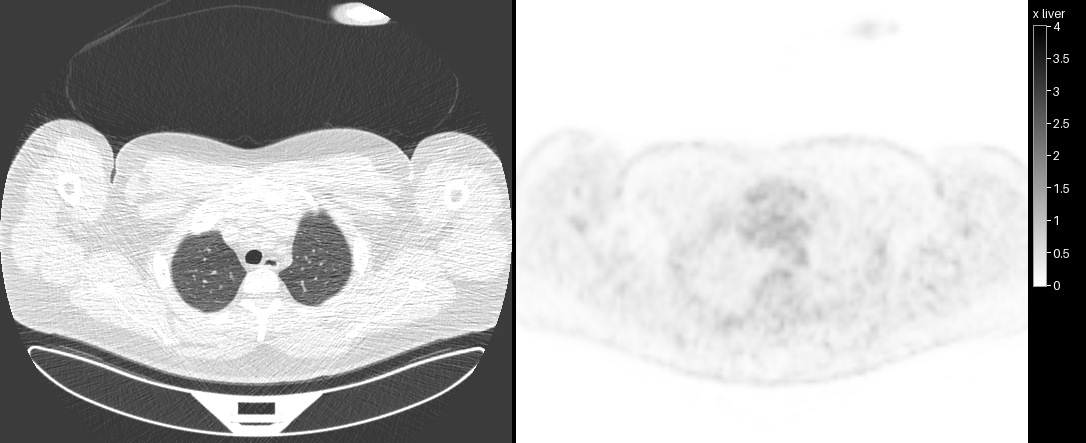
18F-FDG PET/CT, axial slice (lung window); CT on the left, PET in inverted gray scale on the right.
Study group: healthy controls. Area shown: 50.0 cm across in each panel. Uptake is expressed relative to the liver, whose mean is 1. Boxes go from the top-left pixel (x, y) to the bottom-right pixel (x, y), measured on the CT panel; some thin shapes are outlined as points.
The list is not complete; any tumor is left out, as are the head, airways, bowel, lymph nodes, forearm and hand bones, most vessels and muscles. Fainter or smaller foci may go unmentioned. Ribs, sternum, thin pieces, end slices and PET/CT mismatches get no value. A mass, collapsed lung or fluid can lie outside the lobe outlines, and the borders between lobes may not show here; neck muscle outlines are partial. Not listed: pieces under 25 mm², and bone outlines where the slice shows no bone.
Level of the thoracic inlet.
Left upper lobe (281, 222) to (349, 304): mean uptake 0.3 times the liver's. Right upper lobe, (173, 236) to (244, 310), mean uptake 0.3 times the liver's. The left deep back muscles are at (269, 311) to (300, 337), mean uptake 0.5 times the liver's. Right deep back muscles, (228, 312) to (257, 340), mean uptake 0.4 times the liver's. The left humerus is at (444, 180) to (468, 209), mean uptake 0.3 times the liver's. Right humerus, (57, 171) to (80, 204), mean uptake 0.3 times the liver's. Left scapula at outline (411, 279) (420, 280) (425, 285) (419, 290) (412, 291) (393, 312) (373, 320) (366, 320) (374, 319) (376, 316) (386, 313) (397, 306) (406, 295) and (347, 322) to (366, 336). The right scapula is at outline (108, 282) (113, 285) (119, 301) (132, 315) (144, 323) (156, 327) (171, 341) (166, 343) (152, 327) (137, 321) (126, 313) (112, 295) (98, 289) (99, 285). The sternum is at (222, 176) to (289, 204). Vertebrae (parts of two levels), (244, 269) to (277, 293) and (271, 298) to (279, 305) and (241, 300) to (253, 305) and outline (241, 303) (258, 309) (276, 308) (277, 306) (279, 308) (272, 311) (265, 320) (262, 339) (258, 339) (260, 328) (258, 327) (257, 315), mean uptake 0.7 times the liver's. Right ribs at (191, 206) to (214, 230) and (154, 252) to (168, 285) and (208, 313) to (227, 322). The left ribs are at (354, 238) to (368, 270) and (297, 308) to (314, 316).